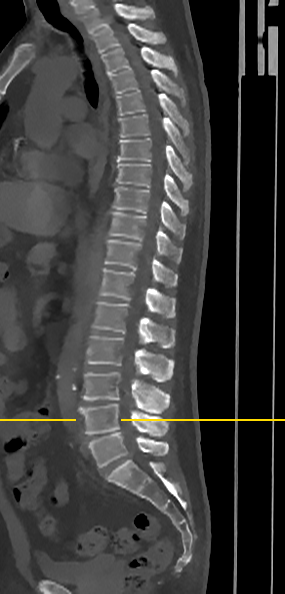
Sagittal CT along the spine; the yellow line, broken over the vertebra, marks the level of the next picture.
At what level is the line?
The slice is at L4.
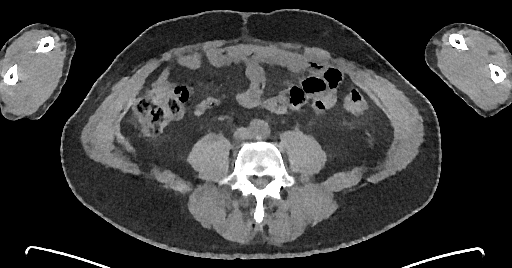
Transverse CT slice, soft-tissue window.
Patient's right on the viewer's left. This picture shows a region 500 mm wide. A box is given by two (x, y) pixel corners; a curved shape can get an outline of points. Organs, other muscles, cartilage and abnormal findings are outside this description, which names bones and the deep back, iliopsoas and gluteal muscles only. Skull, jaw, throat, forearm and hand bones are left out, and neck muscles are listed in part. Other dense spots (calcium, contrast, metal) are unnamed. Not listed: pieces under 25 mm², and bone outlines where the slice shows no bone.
L4 vertebra: (220, 142)-(294, 222). Left deep back muscles: (268, 187)-(333, 240). Right deep back muscles: (191, 190)-(253, 238). The left psoas is at (281, 132)-(322, 175). Right psoas at (191, 135)-(231, 178).